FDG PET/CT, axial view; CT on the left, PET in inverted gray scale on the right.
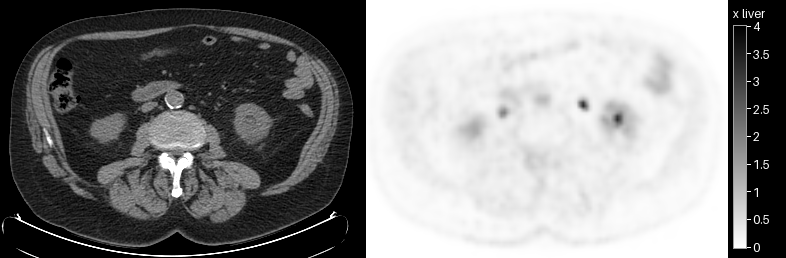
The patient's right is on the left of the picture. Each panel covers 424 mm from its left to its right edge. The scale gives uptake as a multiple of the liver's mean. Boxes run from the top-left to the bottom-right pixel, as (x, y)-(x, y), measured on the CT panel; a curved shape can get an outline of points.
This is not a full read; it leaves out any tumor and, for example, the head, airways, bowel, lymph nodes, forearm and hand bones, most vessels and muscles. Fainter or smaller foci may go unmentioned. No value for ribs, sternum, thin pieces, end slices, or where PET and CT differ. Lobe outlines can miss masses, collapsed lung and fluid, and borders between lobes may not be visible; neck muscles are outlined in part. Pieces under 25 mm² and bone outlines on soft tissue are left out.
The slice passes through the abdomen.
| Structure | Location | Uptake |
|---|---|---|
| left kidney | (233, 104)-(272, 144) | mean uptake 1.2 times the liver's |
| right kidney | (90, 113)-(126, 142) | - |
| aorta | (165, 89)-(183, 106) | mean uptake 0.9 times the liver's |
| inferior vena cava | (142, 102)-(155, 112) | - |
| left deep back muscles | (183, 169)-(242, 218) | mean uptake 0.3 times the liver's |
| right deep back muscles | (111, 171)-(169, 216) | mean uptake 0.3 times the liver's |
| left psoas | (207, 126)-(222, 158) | mean uptake 0.2 times the liver's |
| right psoas | (133, 125)-(148, 155) | mean uptake 0.3 times the liver's |
| vertebrae (parts of two levels) | (158, 153)-(166, 163) and (185, 153)-(193, 164) and (163, 157)-(188, 196) | - |
On PET there is increased uptake at (248, 114)-(255, 123), in or next to the left kidney (peak uptake 3.3 times the liver's mean).
There is increased uptake outside the named organs at (214, 101)-(220, 107) (peak uptake 3.3 times the liver's mean).